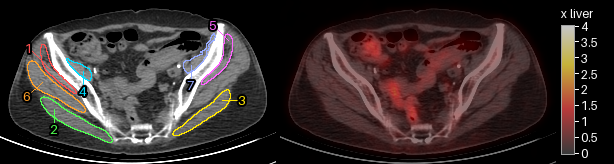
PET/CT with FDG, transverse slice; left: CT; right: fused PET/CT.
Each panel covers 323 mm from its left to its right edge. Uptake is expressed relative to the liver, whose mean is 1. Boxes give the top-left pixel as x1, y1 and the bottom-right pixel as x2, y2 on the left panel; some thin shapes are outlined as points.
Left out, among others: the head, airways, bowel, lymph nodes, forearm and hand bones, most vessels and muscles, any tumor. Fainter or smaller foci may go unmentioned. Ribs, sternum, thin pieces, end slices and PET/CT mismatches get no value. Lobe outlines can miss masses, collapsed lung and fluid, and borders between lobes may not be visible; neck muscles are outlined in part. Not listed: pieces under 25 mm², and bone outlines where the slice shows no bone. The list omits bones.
The slice passes through the pelvis.
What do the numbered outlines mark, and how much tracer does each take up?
1: right gluteus minimus
2: right gluteus maximus, mean uptake 0.3 times the liver's
3: left gluteus maximus, mean uptake 0.3 times the liver's
4: right iliopsoas
5: left gluteus minimus
6: right gluteus medius, mean uptake 0.3 times the liver's
7: left iliopsoas
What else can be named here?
Left iliac artery: x1=176 y1=62 x2=181 y2=68
Left iliac vein: x1=172 y1=68 x2=180 y2=76
Right iliac vein: x1=94 y1=73 x2=99 y2=79
Left gluteus medius: outline 235,43 241,45 247,54 246,67 205,102 194,106 196,97 204,87 231,63; mean uptake 0.3 times the liver's